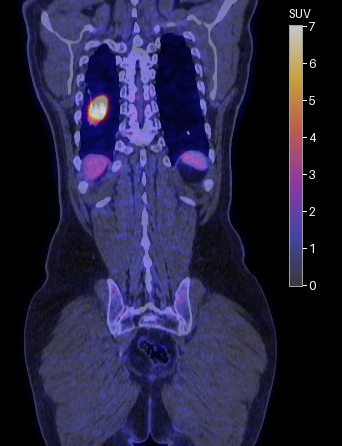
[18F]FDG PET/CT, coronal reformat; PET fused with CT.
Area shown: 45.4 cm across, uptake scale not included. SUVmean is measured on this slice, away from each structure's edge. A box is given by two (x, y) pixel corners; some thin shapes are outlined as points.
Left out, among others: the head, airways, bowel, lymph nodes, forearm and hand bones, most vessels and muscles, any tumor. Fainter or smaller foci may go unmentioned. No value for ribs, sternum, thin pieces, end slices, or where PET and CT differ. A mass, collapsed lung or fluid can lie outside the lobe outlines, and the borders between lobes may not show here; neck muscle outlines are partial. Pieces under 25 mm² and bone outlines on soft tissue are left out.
The plane lies in the back part of the trunk.
Liver, (83, 156)-(106, 179), mean SUV 2.5. Lower lobe of the left lung, (155, 34)-(207, 162), mean SUV 0.7. Lower lobe of the right lung, (80, 60)-(118, 158), mean SUV 1.0. The upper lobe of the right lung is at (85, 45)-(114, 76), mean SUV 0.9. Spleen, (180, 152)-(206, 170), mean SUV 2.4. The left paraspinal muscles are at (146, 154)-(192, 306) and (139, 0)-(159, 42), mean SUV 0.8. The right paraspinal muscles are at (94, 154)-(145, 306) and (113, 6)-(132, 44), mean SUV 0.8. Left gluteus maximus (163, 294)-(260, 445): mean SUV 0.5. Right gluteus maximus (45, 296)-(135, 445): mean SUV 0.6. Left gluteus medius (191, 279)-(204, 301): mean SUV 0.5. Right gluteus medius at (96, 281)-(103, 299). The left iliac bone is at (174, 277)-(191, 334), mean SUV 1.4. The right iliac bone is at (107, 279)-(124, 333), mean SUV 1.4. Sacrum, (117, 302)-(181, 334), mean SUV 1.2. The left scapula is at outline (224, 0) (235, 1) (228, 7) (223, 18) (211, 28) (209, 34) (210, 40) (214, 45) (216, 58) (215, 93) (211, 98) (210, 92) (213, 87) (215, 60) (213, 49) (208, 42) (208, 30) (203, 22) (215, 20) and (188, 15)-(201, 25), mean SUV 0.9. Right scapula: outline (43, 11) (46, 13) (52, 29) (64, 39) (70, 39) (71, 41) (78, 39) (84, 24) (89, 24) (92, 28) (91, 31) (83, 31) (78, 42) (70, 47) (72, 52) (72, 78) (68, 93) (69, 49) (63, 40) (44, 27) (41, 20). The vertebrae (parts of 18 levels) are at (130, 0)-(137, 5) and (132, 9)-(136, 18) and (134, 22)-(138, 33) and (154, 26)-(157, 33) and (132, 36)-(142, 48) and (116, 43)-(126, 53) and (126, 43)-(156, 59) and (120, 60)-(135, 74) and (139, 60)-(152, 72) and (124, 71)-(134, 87) and (141, 71)-(148, 83) and (127, 86)-(135, 102) and (143, 86)-(148, 98) and (126, 105)-(136, 125) and (144, 105)-(151, 119) and (122, 120)-(157, 145) and (151, 144)-(161, 151) and (122, 146)-(131, 155) and (140, 150)-(145, 166) and (143, 174)-(145, 185) and (143, 193)-(145, 201) and (141, 208)-(147, 224) and (141, 225)-(148, 244) and (143, 244)-(150, 261) and (144, 262)-(150, 278) and (146, 279)-(150, 291), mean SUV 1.5. Right ribs: (85, 39)-(116, 51) and (80, 56)-(87, 65) and (116, 56)-(121, 65) and (118, 69)-(124, 80) and (77, 75)-(82, 85) and (120, 86)-(126, 98) and (76, 92)-(81, 104) and (119, 101)-(126, 113) and (74, 111)-(81, 123) and (119, 122)-(125, 132) and (75, 131)-(79, 145) and (115, 141)-(123, 151) and (74, 157)-(79, 170) and (112, 161)-(120, 171) and (79, 182)-(86, 192) and (96, 199)-(107, 205). Left ribs: (167, 24)-(171, 25) and (183, 32)-(193, 40) and (154, 37)-(159, 48) and (190, 49)-(199, 57) and (151, 54)-(156, 63) and (195, 64)-(201, 76) and (149, 69)-(154, 80) and (149, 82)-(154, 95) and (197, 82)-(204, 95) and (151, 97)-(157, 113) and (200, 99)-(206, 113) and (154, 118)-(159, 128) and (205, 124)-(209, 138) and (158, 137)-(164, 147) and (208, 150)-(213, 162) and (163, 157)-(170, 166) and (205, 180)-(211, 190) and (185, 199)-(193, 203).
Focal uptake in the right lung field, in or next to the lower lobe of the right lung, at (87, 94)-(107, 121): peak above the display maximum of SUV 7.